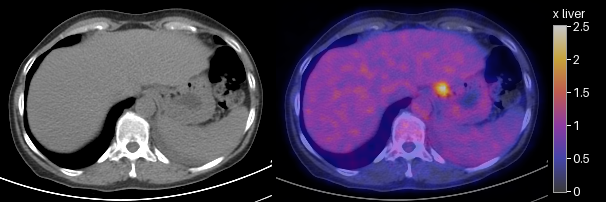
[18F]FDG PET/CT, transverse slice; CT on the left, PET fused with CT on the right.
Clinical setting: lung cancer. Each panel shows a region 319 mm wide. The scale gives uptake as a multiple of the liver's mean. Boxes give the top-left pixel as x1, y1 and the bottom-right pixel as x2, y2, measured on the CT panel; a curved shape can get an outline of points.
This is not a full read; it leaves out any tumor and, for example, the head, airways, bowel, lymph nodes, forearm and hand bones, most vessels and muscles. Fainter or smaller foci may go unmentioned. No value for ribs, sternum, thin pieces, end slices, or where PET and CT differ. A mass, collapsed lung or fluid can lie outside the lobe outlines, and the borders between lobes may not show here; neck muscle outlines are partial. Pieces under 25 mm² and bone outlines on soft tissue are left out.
Lower chest and upper abdomen.
Liver x1=27 y1=30 x2=210 y2=152: mean uptake on this slice 0.9 times the whole liver's mean. Right lower lobe outline 129,99 133,99 133,103 123,108 117,117 105,152 88,166 59,166 41,152 27,134 25,115 30,134 44,149 58,154 75,153 96,140 103,130 108,113 114,106 and x1=25 y1=51 x2=48 y2=97: mean uptake 0.6 times the liver's. The right middle lobe is at x1=54 y1=35 x2=79 y2=47. Left upper lobe at x1=214 y1=36 x2=222 y2=43. Spleen x1=161 y1=106 x2=247 y2=158: mean uptake 0.8 times the liver's. Stomach x1=153 y1=76 x2=215 y2=123: mean uptake 0.8 times the liver's; within 1 cm of its outline or inside it: peak above 2.5 times the liver's mean, the top of the scale. Aorta x1=135 y1=98 x2=156 y2=117: mean uptake 1.0 times the liver's. The inferior vena cava is at x1=112 y1=89 x2=128 y2=100. The left deep back muscles are at x1=137 y1=161 x2=180 y2=181, mean uptake 0.4 times the liver's. Right deep back muscles, x1=86 y1=161 x2=128 y2=182, mean uptake 0.4 times the liver's. The vertebrae (parts of two levels) are at x1=109 y1=113 x2=155 y2=160 and x1=130 y1=165 x2=135 y2=177, mean uptake 1.0 times the liver's. The right ribs are at x1=24 y1=57 x2=34 y2=74 and x1=19 y1=94 x2=23 y2=115 and x1=24 y1=135 x2=40 y2=155 and x1=98 y1=141 x2=115 y2=161 and x1=62 y1=169 x2=81 y2=175. Left ribs: x1=227 y1=40 x2=240 y2=51 and x1=248 y1=74 x2=254 y2=89 and x1=245 y1=109 x2=253 y2=131 and x1=154 y1=149 x2=168 y2=162 and x1=189 y1=158 x2=221 y2=172.